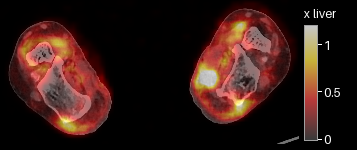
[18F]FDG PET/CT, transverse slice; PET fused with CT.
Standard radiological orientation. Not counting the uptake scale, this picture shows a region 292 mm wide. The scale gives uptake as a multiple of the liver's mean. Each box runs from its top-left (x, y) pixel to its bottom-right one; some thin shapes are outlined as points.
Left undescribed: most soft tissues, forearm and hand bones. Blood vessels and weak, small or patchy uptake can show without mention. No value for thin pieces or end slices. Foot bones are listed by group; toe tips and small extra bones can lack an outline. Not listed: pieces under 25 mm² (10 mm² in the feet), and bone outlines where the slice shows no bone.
Ankle or foot level.
The left tarsal bones are at (216, 27) to (271, 105), about 0.1 x liver. Right tarsal bones, (25, 41) to (90, 122), about 0.2 x liver.
A focus of increased uptake lies in the left ankle or foot, at (195, 65) to (218, 87); peak above the display maximum of 1.2 x liver. A focus of increased uptake lies in the left ankle or foot, next to the left tarsal bones, at (234, 22) to (244, 30); peak above the display maximum of 1.2 x liver. There is a focus of increased uptake in the left ankle or foot, next to the left tarsal bones (peak above the display maximum of 1.2 x liver), at (233, 101) to (248, 114). Focal uptake in the right ankle or foot, next to the right tarsal bones, at (60, 118) to (74, 130): up to 1.1 x liver. Focal uptake in the right ankle or foot, next to the right tarsal bones, at (55, 40) to (62, 45): up to 0.9 x liver. A blood vessel, other physiologic uptake, inflammation or a lesion can look like this.